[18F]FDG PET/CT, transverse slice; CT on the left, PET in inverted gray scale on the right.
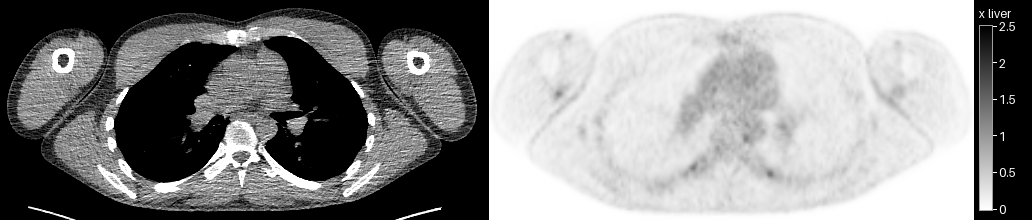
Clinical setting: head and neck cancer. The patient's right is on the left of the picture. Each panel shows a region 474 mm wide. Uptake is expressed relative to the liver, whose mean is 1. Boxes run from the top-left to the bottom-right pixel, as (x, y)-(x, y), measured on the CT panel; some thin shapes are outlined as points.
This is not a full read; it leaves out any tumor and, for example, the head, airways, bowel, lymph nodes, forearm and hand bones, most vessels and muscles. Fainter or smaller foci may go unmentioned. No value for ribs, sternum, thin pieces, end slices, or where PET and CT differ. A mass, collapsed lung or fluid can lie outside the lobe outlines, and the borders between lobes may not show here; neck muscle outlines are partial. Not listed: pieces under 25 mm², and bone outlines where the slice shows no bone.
The slice passes through the chest.
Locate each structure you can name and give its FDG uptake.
Lower lobe of the left lung (266, 126)-(359, 180): about 0.3 x liver. The lower lobe of the right lung is at (117, 121)-(227, 182), about 0.3 x liver. Middle lobe of the right lung (114, 100)-(185, 133): about 0.2 x liver. Upper lobe of the left lung (263, 38)-(365, 145): about 0.2 x liver. Upper lobe of the right lung, (120, 44)-(234, 122), about 0.2 x liver. Aorta (223, 58)-(250, 86) and (255, 118)-(276, 140): about 0.8 x liver. Pulmonary artery, (256, 51)-(284, 89) and (196, 94)-(247, 121), about 0.8 x liver. Left paraspinal muscles (247, 168)-(283, 197): about 0.3 x liver. Right paraspinal muscles (194, 170)-(237, 197): about 0.3 x liver. Left humerus (407, 51)-(429, 74): about 0.1 x liver. Right humerus, (52, 48)-(74, 73), about 0.1 x liver. The left scapula is at (343, 165)-(377, 196). Right scapula at outline (99, 166) (114, 174) (135, 196) (130, 197) (110, 183) (99, 170). The sternum is at (224, 30)-(253, 44). Vertebrae (parts of two levels): (244, 124)-(255, 140) and outline (227, 141) (252, 147) (258, 160) (242, 166) (228, 163) (212, 178) (207, 178) (206, 171) (226, 156) and (265, 168)-(273, 175) and (239, 170)-(244, 183). Right ribs: (116, 88)-(126, 102) and (107, 118)-(113, 129) and (108, 138)-(114, 149) and (204, 143)-(224, 172) and (119, 160)-(132, 177) and (156, 182)-(180, 192). The left ribs are at (353, 82)-(362, 95) and (369, 113)-(374, 124) and (367, 136)-(372, 150) and outline (259, 145) (286, 171) (320, 186) (315, 189) (301, 187) (277, 174) (258, 152) and (344, 161)-(358, 178).